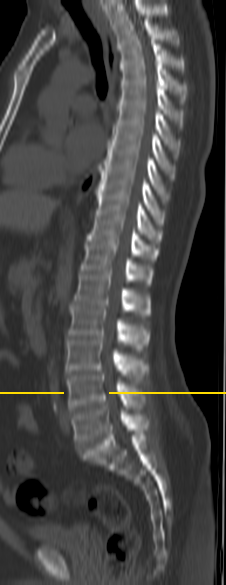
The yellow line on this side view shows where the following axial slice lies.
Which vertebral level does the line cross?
The slice is at L4.
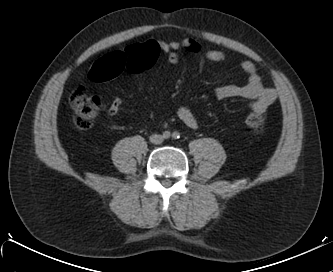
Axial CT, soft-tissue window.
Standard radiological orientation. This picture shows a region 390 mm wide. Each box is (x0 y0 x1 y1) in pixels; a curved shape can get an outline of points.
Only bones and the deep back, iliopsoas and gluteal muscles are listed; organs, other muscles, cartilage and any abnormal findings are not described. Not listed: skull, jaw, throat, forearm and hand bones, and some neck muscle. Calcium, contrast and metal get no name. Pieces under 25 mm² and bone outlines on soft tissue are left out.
| Structure | Location |
|---|---|
| L4 vertebra | (145 147 188 210) |
| left deep back muscles | (171 189 218 228) |
| right deep back muscles | (112 189 161 225) |
| left psoas | (190 139 223 177) |
| right psoas | (114 137 146 174) |